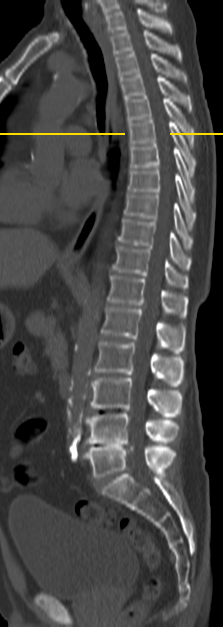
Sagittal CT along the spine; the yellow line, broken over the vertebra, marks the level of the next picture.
The line runs through the body of T6.
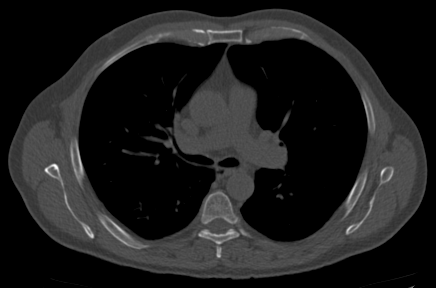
Axial CT, bone window.
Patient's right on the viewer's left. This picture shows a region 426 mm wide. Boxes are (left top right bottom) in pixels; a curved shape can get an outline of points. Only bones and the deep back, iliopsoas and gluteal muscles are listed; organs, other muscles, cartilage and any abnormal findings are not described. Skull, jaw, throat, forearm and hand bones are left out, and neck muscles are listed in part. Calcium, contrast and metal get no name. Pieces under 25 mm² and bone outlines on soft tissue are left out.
Anatomy:
- Part of T5: (216 246 220 257)
- T6 vertebra: (201 192 235 223) and (198 230 239 243)
- Left 4th rib: (301 32 308 38)
- Left 5th rib: (363 92 374 132)
- Left 6th rib: outline 364,172 366,172 366,177 362,191 343,219 347,209 347,198 358,178
- Left 7th rib: (237 220 251 236)
- Right 4th rib: outline 150,35 155,42 146,43 126,52 98,72 110,58
- Right 5th rib: (70 139 83 188)
- Right 6th rib: outline 98,215 105,215 133,240 148,246 133,248 121,242 104,226
- Sternum: (206 29 243 43)
- Left scapula: outline 387,166 393,169 390,179 381,185 381,190 376,195 377,200 373,202 368,215 356,229 347,233 347,228 360,221 366,214 372,194 378,187 380,172
- Right scapula: outline 53,163 59,168 70,208 77,218 90,228 93,233 92,237 86,233 67,207 60,182 45,172 45,168
- Left deep back muscles: (224 241 265 263)
- Right deep back muscles: (176 240 214 262)